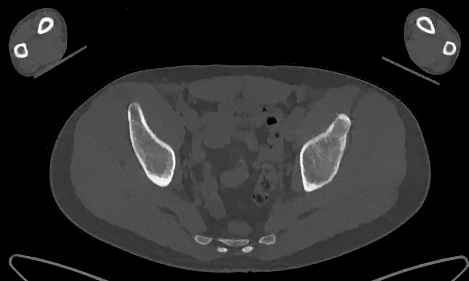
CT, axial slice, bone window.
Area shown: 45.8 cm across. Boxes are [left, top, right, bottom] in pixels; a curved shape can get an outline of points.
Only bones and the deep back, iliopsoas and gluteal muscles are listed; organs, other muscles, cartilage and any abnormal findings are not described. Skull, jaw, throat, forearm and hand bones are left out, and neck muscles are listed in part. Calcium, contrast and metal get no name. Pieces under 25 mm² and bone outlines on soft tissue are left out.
Pelvis.
On this slice:
Left iliac bone and acetabulum: [300, 114, 350, 192]
Right iliac bone: [127, 102, 175, 187]
Sacrum: [217, 234, 275, 251] and [194, 236, 210, 244]
Left gluteus maximus: outline 396,172 400,174 394,196 380,213 322,237 294,253 282,254 276,250 278,241 305,218 324,207 352,200
Right gluteus maximus: [81, 183, 195, 251]
Left gluteus medius: [335, 104, 401, 199]
Right gluteus medius: [75, 103, 126, 186]
Left gluteus minimus: outline 358,109 363,111 360,121 363,151 351,177 336,185 352,142 353,121
Right gluteus minimus: outline 118,98 123,103 124,136 140,164 144,179 122,162 111,145 108,114 111,103
Left iliopsoas muscle: [295, 89, 351, 140]
Right iliopsoas muscle: [131, 86, 181, 143]